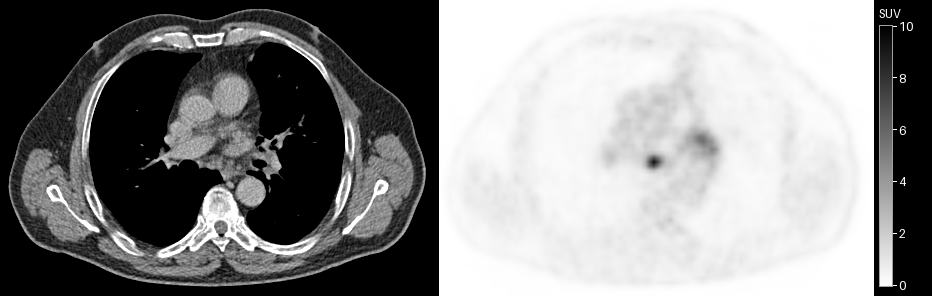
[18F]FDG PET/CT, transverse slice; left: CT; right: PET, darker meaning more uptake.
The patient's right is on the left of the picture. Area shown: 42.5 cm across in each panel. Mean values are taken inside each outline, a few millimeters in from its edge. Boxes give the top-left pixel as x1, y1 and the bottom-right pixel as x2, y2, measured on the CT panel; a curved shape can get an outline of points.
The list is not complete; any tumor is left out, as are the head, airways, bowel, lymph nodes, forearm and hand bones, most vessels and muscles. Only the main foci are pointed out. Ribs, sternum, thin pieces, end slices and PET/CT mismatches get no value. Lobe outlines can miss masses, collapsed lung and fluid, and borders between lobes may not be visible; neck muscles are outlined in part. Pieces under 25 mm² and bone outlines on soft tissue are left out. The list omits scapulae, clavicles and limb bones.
The slice passes through the chest.
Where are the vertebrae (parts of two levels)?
Outline 226,191 231,194 237,208 234,226 251,242 253,249 246,249 226,235 227,222 220,218 213,224 217,235 207,238 192,250 192,242 207,227 204,198 208,199 209,207 217,207 224,201 221,196 and x1=214 y1=239 x2=228 y2=249.
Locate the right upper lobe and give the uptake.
At x1=90 y1=51 x2=200 y2=241; SUVmean 0.3.
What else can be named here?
Left lower lobe: x1=247 y1=157 x2=340 y2=244; SUVmean 0.3
Main pulmonary artery: x1=214 y1=76 x2=246 y2=113; SUVmean 1.7
Pulmonary artery: x1=167 y1=134 x2=211 y2=160 and x1=274 y1=161 x2=279 y2=169; SUVmean 1.6
Right ribs: outline 114,68 97,97 83,155 84,122 90,99 97,89 98,82 and x1=86 y1=188 x2=103 y2=223 and outline 199,216 204,221 204,227 187,246 167,256 158,255 164,248 184,238 197,225 and x1=114 y1=233 x2=142 y2=255
Aorta: x1=180 y1=94 x2=214 y2=121 and x1=235 y1=176 x2=265 y2=206; SUVmean 1.5
Left deep back muscles: x1=227 y1=244 x2=263 y2=264; SUVmean 0.9
Right lower lobe: x1=147 y1=170 x2=220 y2=246; SUVmean 0.6
Left ribs: x1=286 y1=41 x2=328 y2=80 and x1=344 y1=124 x2=353 y2=160 and x1=334 y1=174 x2=350 y2=218 and outline 240,217 249,231 262,242 293,245 314,239 313,244 294,253 263,249 239,229 237,222
Sternum: x1=192 y1=32 x2=224 y2=45
Right deep back muscles: x1=180 y1=244 x2=217 y2=266; SUVmean 0.8
Left upper lobe: x1=247 y1=44 x2=343 y2=164; SUVmean 0.5
Focal uptake in the chest, near the midline, next to the right lower lobe, at x1=207 y1=154 x2=225 y2=169: peak SUV 9.1 in this picture. Focal uptake in the chest, left of the midline, next to the left upper lobe, at x1=249 y1=131 x2=278 y2=156: peak SUV 5.6 in this picture.